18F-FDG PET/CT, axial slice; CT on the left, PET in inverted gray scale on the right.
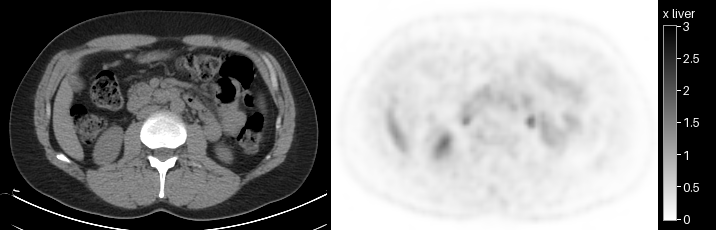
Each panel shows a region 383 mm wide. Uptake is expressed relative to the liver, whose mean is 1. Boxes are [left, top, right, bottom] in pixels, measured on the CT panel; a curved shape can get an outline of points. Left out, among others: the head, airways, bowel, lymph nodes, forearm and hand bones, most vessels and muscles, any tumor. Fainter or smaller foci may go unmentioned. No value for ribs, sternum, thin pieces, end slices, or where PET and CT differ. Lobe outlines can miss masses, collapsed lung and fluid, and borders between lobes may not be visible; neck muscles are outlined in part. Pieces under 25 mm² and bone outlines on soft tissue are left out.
Abdomen.
Gallbladder: [69, 74, 84, 91]. Left kidney: [214, 144, 232, 163]. Right kidney [94, 126, 122, 163]: mean uptake 1.1 times the liver's. Liver [53, 63, 84, 159]: mean uptake on this slice 0.8 times the whole liver's mean. Pancreas at [129, 82, 154, 99]. Stomach at [138, 50, 171, 62]. Aorta at [170, 99, 185, 113]. Inferior vena cava at [141, 105, 154, 113]. Left deep back muscles [167, 167, 234, 206]: mean uptake 0.2 times the liver's. Right deep back muscles, [90, 168, 157, 205], mean uptake 0.3 times the liver's. The left psoas is at [187, 126, 204, 156], mean uptake 0.3 times the liver's. Right psoas, [124, 125, 140, 157], mean uptake 0.3 times the liver's. Vertebra at [140, 119, 185, 148] and outline 150,158 162,163 174,159 173,164 167,168 164,175 162,196 159,196 161,190 160,174 158,169 151,164. Right rib: [58, 155, 68, 161].